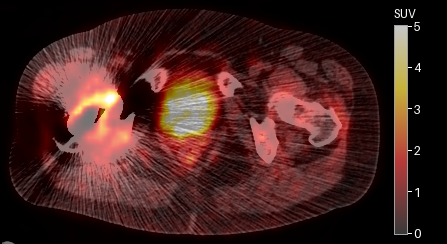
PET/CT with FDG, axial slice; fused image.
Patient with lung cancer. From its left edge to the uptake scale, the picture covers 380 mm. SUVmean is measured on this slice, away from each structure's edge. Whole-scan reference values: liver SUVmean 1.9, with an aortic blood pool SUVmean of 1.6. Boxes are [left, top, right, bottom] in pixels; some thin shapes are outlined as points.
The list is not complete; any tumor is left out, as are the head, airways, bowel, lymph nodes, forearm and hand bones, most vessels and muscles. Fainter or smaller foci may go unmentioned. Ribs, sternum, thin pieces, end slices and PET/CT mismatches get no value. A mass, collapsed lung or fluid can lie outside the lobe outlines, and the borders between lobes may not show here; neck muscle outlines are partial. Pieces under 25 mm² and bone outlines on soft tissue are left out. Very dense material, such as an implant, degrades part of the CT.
Pelvic level.
Urinary bladder [180, 93, 216, 108]: peak over SUV 5, where the scale ends. The left femoral artery is at [264, 64, 269, 69]. Left femoral vein at [249, 65, 260, 75]. Left gluteus maximus [217, 148, 343, 212]: SUVmean about 0.8. Right gluteus maximus, [50, 165, 171, 207], SUVmean about 0.7. Left iliopsoas [270, 67, 308, 95]: SUVmean about 1.1. Left ischium, [250, 117, 277, 163], SUVmean about 1.4. Left superior pubic ramus [217, 71, 240, 96]: SUVmean about 1.2. Right hip bone [90, 68, 136, 163] and [140, 67, 168, 92]: SUVmean about 1.7. The left femur is at [268, 91, 340, 146], SUVmean about 1.0. The right femur is at [57, 83, 123, 153], SUVmean about 1.2 away from the focus.
Increased uptake in or close to the urinary bladder lies at [163, 90, 209, 135]; peak over SUV 5, where the scale ends.
Focal uptake in the right femur, at [101, 93, 115, 104]: peak over SUV 5, where the scale ends.